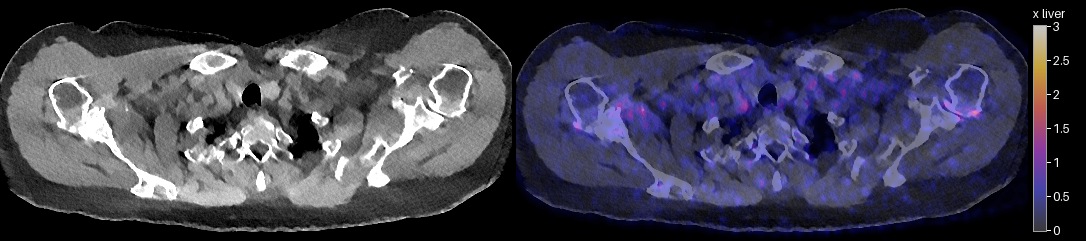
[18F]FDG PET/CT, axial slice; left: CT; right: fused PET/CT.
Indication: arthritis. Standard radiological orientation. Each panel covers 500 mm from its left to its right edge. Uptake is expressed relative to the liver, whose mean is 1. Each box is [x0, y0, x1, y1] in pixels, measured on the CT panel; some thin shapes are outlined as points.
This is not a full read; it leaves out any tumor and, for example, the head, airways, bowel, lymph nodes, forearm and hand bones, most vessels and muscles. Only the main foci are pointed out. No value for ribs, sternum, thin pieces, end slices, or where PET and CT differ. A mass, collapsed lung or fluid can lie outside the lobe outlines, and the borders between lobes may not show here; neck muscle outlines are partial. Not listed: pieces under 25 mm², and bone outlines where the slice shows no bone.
The slice passes through the thoracic inlet.
| Structure | Location | Uptake |
|---|---|---|
| upper lobe of the left lung | [295, 110, 323, 152] | - |
| upper lobe of the right lung | [199, 119, 228, 152] | - |
| left lobe of the thyroid | [253, 73, 278, 98] | - |
| right lobe of the thyroid | [226, 80, 241, 102] and [247, 73, 252, 80] | - |
| left paraspinal muscles | [266, 162, 299, 190] | about 0.2 x liver |
| right paraspinal muscles | [221, 161, 254, 190] | about 0.3 x liver |
| left clavicle | [273, 49, 321, 71] | about 0.3 x liver |
| right clavicle | [193, 49, 238, 74] | about 0.2 x liver |
| left humerus | [430, 63, 472, 117] | about 0.4 x liver |
| right humerus | [47, 76, 97, 132] | about 0.4 x liver |
| left scapula | outline 419,98 429,99 433,108 443,113 443,122 435,129 414,134 407,145 391,152 381,166 386,181 371,186 365,181 368,167 362,159 378,149 392,149 398,145 407,128 408,109 415,106 and [338, 159, 350, 181] and [398, 72, 404, 88] | about 0.4 x liver |
| right scapula | outline 100,107 112,140 123,157 143,172 171,184 174,198 162,194 154,197 135,194 132,190 140,184 138,175 108,146 89,140 78,132 | about 0.5 x liver |
| vertebrae (parts of two levels) | [242, 124, 251, 134] and [222, 126, 289, 166] and [258, 176, 264, 189] | about 0.4 x liver |
| right ribs | [188, 117, 202, 132] and outline 237,133 240,135 237,144 224,148 221,158 194,161 186,155 186,151 192,148 199,150 228,142 | - |
| left ribs | [312, 112, 327, 125] and [276, 129, 290, 141] and [321, 141, 339, 158] | - |